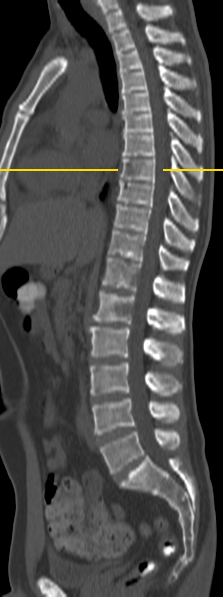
Sagittal CT along the spine; the yellow line, broken over the vertebra, marks the level of the next picture.
The line crosses the T8 vertebral body.
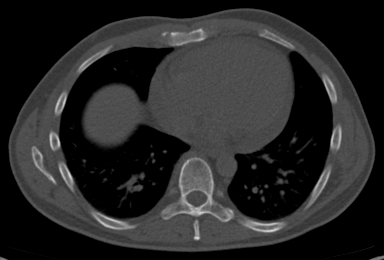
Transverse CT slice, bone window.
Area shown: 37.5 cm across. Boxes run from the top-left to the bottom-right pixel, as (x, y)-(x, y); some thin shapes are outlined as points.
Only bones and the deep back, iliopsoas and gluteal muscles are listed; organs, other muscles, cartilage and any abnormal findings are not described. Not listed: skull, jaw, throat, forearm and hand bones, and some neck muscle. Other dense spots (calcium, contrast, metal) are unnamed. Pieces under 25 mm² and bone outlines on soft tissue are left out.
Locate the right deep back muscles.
At (148, 216)-(191, 238).
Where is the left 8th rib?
At (238, 218)-(284, 231) and (226, 207)-(235, 217) and (216, 191)-(221, 197).
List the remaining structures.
Right 8th rib: (92, 212)-(137, 229)
T8 vertebra: (162, 158)-(230, 221)
Right scapula: (31, 147)-(54, 182)
Left 6th rib: (331, 125)-(341, 152)
Right 5th rib: (55, 92)-(65, 115)
Left 4th rib: (260, 30)-(294, 49)
Left deep back muscles: (202, 216)-(242, 238)
Right 7th rib: (58, 162)-(73, 191)
Sternum: (169, 28)-(205, 45)
Right 4th rib: (77, 47)-(108, 74)
Right 6th rib: (49, 132)-(59, 151)
Left 5th rib: (323, 75)-(336, 103)
Left 7th rib: (305, 167)-(330, 209)
Part of T7: (194, 219)-(199, 238)